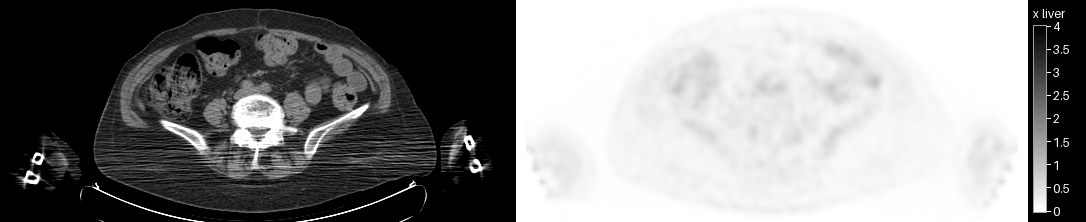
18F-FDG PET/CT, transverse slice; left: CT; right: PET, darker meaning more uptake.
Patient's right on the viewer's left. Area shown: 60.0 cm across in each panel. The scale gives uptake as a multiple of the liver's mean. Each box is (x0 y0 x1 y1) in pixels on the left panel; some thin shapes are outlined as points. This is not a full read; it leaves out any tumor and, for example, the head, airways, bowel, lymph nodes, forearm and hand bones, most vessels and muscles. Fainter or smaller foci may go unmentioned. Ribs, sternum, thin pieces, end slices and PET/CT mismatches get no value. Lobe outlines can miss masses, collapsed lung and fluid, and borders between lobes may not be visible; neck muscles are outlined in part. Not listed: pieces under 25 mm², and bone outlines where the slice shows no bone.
Level of the iliac crests.
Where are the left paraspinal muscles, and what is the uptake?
At (262 148 303 177); about 0.2 x liver.
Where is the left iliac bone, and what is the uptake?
Outline 365,105 367,107 358,116 328,131 311,156 307,156 305,144 312,131; about 0.6 x liver.
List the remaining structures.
Vertebrae (parts of two levels): outline 253,95 265,97 274,104 267,100 257,100 246,110 249,116 246,121 248,124 245,122 240,124 235,117 236,104 241,99 and outline 272,113 280,115 284,126 296,130 292,134 283,132 281,144 271,135 266,135 271,128 265,125 247,125 243,128 248,134 243,134 237,143 231,141 232,135 242,127 242,123 249,124 247,121 250,116 268,117 and outline 245,135 249,135 252,141 257,144 267,137 272,138 276,144 259,147 256,164 254,165 252,162 255,149 238,143
Right psoas muscle: (205 99 226 125); about 0.3 x liver
Right common iliac vein: (234 90 245 99)
Left common iliac vein: (246 88 259 93)
Right paraspinal muscles: (206 142 250 177); about 0.3 x liver
Right iliac bone: outline 162,121 196,132 201,136 206,148 201,152 183,136 166,128
Left common iliac artery: (260 83 270 92)
Right common iliac artery: (241 81 253 88)
Left gluteus medius: (328 127 345 138)
Left psoas muscle: (284 94 308 121); about 0.3 x liver